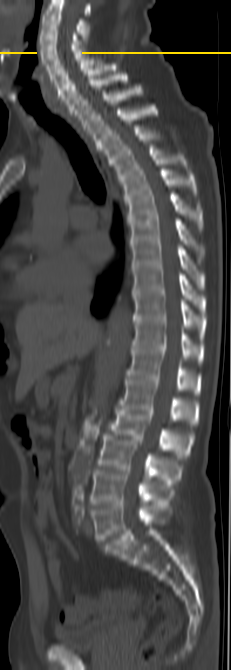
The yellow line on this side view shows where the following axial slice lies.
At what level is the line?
The line runs through the body of C4.
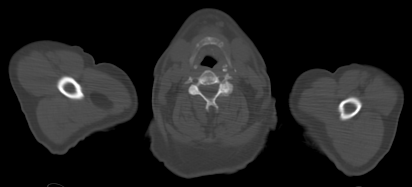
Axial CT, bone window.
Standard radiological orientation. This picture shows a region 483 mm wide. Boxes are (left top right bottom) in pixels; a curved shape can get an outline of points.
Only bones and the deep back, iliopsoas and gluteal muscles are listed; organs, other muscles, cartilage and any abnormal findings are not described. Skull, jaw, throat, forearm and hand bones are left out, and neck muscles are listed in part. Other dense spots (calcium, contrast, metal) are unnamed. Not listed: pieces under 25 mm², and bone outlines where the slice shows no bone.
On this slice:
- C4 vertebra: outline 207,70 220,82 224,75 230,77 227,81 232,89 227,95 219,94 215,98 217,109 210,105 207,110 203,97 190,93 185,83 191,77 193,78 189,83 197,84 197,78
- Left humerus: (339 96 362 119)
- Right humerus: (56 75 83 99)